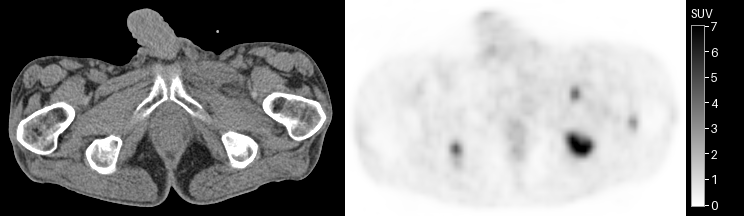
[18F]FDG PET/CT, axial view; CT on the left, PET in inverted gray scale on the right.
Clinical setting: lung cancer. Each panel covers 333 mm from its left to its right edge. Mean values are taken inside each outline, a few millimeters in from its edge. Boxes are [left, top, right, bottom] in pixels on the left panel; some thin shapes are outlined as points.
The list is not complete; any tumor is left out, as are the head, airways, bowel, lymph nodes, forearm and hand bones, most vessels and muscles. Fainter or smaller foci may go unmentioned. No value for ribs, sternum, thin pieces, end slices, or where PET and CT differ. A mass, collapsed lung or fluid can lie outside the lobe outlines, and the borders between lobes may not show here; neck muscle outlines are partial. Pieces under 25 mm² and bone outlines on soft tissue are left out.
The slice passes through the pelvis.
Left gluteus maximus, [193, 149, 307, 200], SUVmean about 0.5. The right gluteus maximus is at [31, 160, 153, 199], SUVmean about 0.5. Left iliopsoas, [251, 67, 281, 88], SUVmean about 0.7. The right iliopsoas is at [56, 77, 84, 99], SUVmean about 0.9. Left ischium, [222, 132, 257, 167], no mean, as the focus overlaps it. The left pubic bone is at outline 175,73 181,77 185,92 204,109 210,122 194,118 169,98 171,76, SUVmean about 1.1. Right ischium [86, 136, 121, 173]: SUVmean about 1.5. The right pubic bone is at [132, 76, 167, 121], SUVmean about 0.9. Left femur, [262, 92, 325, 140], SUVmean about 0.6. The right femur is at [17, 102, 75, 154], SUVmean about 0.3.
A focus of increased uptake lies in the left ischium, at [222, 134, 246, 155]; peak over SUV 7, where the scale ends.